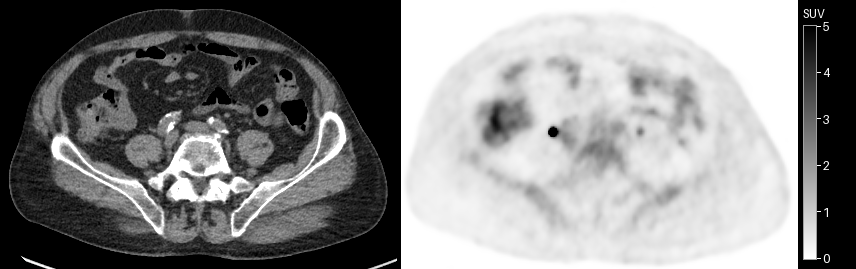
[18F]FDG PET/CT, axial slice; left: CT; right: PET, darker meaning more uptake.
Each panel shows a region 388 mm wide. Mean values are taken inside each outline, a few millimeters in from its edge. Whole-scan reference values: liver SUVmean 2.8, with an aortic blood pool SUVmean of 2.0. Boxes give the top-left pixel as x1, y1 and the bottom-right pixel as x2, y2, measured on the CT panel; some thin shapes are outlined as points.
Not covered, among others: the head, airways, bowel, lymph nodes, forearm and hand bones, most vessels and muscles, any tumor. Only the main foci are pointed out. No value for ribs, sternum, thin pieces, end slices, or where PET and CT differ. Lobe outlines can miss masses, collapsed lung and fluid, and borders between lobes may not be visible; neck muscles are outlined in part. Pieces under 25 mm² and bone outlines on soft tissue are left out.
Pelvic level.
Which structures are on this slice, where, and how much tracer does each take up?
[{"structure": "left common iliac artery", "location": "x1=207 y1=117 x2=227 y2=133"}, {"structure": "right iliac artery", "location": "x1=158 y1=112 x2=179 y2=134"}, {"structure": "left common iliac vein", "location": "x1=184 y1=122 x2=210 y2=134"}, {"structure": "right common iliac vein", "location": "x1=164 y1=131 x2=177 y2=148"}, {"structure": "left deep back muscles", "location": "x1=205 y1=205 x2=227 y2=240", "uptake": "SUVmean about 0.6"}, {"structure": "right deep back muscles", "location": "x1=166 y1=201 x2=194 y2=239", "uptake": "SUVmean about 0.6"}, {"structure": "left gluteus maximus", "location": "x1=251 y1=206 x2=330 y2=240", "uptake": "SUVmean about 0.5"}, {"structure": "right gluteus maximus", "location": "x1=112 y1=219 x2=144 y2=233"}, {"structure": "left gluteus medius", "location": "outline 346,146 353,157 353,174 346,186 289,210 268,210 278,198 326,167", "uptake": "SUVmean about 0.6"}, {"structure": "right gluteus medius", "location": "outline 51,161 62,163 126,198 137,213 125,214 68,191 54,179", "uptake": "SUVmean about 0.6"}, {"structure": "left psoas", "location": "x1=235 y1=132 x2=270 y2=165", "uptake": "SUVmean about 0.7"}, {"structure": "left iliacus", "location": "outline 315,132 318,137 314,154 302,169 277,179 265,178 278,166 293,161", "uptake": "SUVmean about 0.5"}, {"structure": "right psoas", "location": "x1=127 y1=135 x2=160 y2=165", "uptake": "SUVmean about 0.6"}, {"structure": "right iliacus", "location": "x1=95 y1=163 x2=124 y2=176"}, {"structure": "left ilium", "location": "outline 326,111 336,114 342,123 345,140 341,149 275,195 244,230 234,236 232,213 261,183 292,178 310,162 318,145 320,119", "uptake": "SUVmean about 1.0"}, {"structure": "right ilium", "location": "outline 59,134 66,136 94,169 120,180 139,183 163,213 162,232 158,233 124,194 58,159 52,151 52,143", "uptake": "SUVmean about 1.3"}, {"structure": "sacrum", "location": "x1=222 y1=177 x2=252 y2=192 and x1=149 y1=177 x2=162 y2=189"}, {"structure": "vertebra", "location": "x1=159 y1=137 x2=229 y2=178 and x1=176 y1=181 x2=196 y2=200 and x1=205 y1=185 x2=223 y2=200", "uptake": "SUVmean about 2.0"}]
There is increased uptake outside the named organs at x1=91 y1=113 x2=98 y2=129 and x1=147 y1=127 x2=156 y2=136 (brightest of these: peak over SUV 5, where the scale ends).